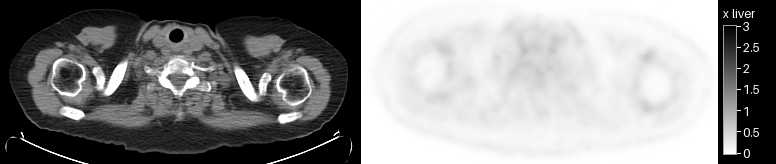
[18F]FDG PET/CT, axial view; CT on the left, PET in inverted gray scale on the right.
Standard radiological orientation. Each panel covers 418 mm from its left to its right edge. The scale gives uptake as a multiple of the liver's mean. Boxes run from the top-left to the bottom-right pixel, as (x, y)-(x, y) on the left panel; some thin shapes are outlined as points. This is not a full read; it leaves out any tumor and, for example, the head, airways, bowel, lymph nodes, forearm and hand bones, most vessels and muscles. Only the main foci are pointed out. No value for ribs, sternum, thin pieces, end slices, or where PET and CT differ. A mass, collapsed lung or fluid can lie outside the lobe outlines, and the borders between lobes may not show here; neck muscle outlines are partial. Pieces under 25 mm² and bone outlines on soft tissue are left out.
Level of the lower cervical spine.
Structures:
- Right thyroid lobe: (161, 33)-(164, 41)
- Left deep back muscles (part): (185, 91)-(206, 113); mean uptake 0.3 times the liver's
- Right deep back muscles (part): (150, 89)-(172, 111); mean uptake 0.3 times the liver's
- Left clavicle: (237, 71)-(262, 101)
- Right clavicle: (101, 65)-(124, 96)
- Left humerus: (277, 66)-(310, 105); mean uptake 0.1 times the liver's
- Right humerus: (51, 58)-(85, 95); mean uptake 0.1 times the liver's
- Left scapula: (279, 111)-(299, 121) and (258, 75)-(269, 96)
- Right scapula: (62, 106)-(82, 118) and (94, 69)-(105, 91)
- Vertebrae (parts of two levels): outline (177, 58) (187, 62) (193, 72) (172, 72) (164, 77) (177, 91) (186, 84) (192, 84) (180, 95) (161, 84) (155, 74) (149, 74) (145, 70) (148, 67) (162, 71) (167, 63) and (198, 68)-(208, 70) and (187, 78)-(210, 90)